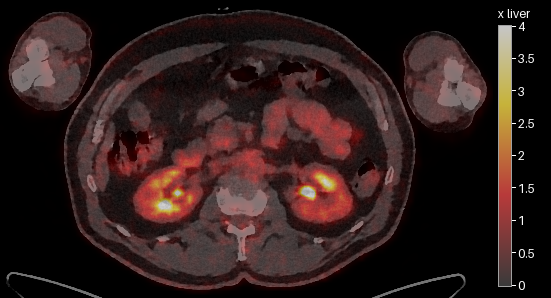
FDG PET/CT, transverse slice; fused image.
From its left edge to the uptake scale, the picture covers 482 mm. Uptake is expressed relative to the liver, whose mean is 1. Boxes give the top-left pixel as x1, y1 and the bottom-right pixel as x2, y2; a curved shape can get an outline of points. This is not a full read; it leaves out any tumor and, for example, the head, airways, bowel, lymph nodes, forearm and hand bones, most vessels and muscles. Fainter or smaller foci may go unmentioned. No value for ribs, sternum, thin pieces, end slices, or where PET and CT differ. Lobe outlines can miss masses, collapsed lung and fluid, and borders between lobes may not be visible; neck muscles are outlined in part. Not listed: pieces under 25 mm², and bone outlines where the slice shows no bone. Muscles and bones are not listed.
Abdomen.
Outlined structures:
Gallbladder: x1=130 y1=103 x2=143 y2=119
Left kidney: x1=293 y1=163 x2=351 y2=222 and x1=288 y1=192 x2=293 y2=199; mean uptake 1.5 times the liver's
Right kidney: x1=133 y1=166 x2=201 y2=222; mean uptake 1.8 times the liver's
Liver: x1=96 y1=127 x2=112 y2=188
Pancreas: x1=202 y1=117 x2=238 y2=154; mean uptake 0.7 times the liver's
Stomach: x1=226 y1=58 x2=261 y2=85 and x1=202 y1=103 x2=224 y2=117
Aorta: x1=242 y1=153 x2=264 y2=174; mean uptake 1.0 times the liver's
Inferior vena cava: x1=211 y1=157 x2=225 y2=166
On PET there is increased uptake at x1=298 y1=186 x2=315 y2=199 and x1=314 y1=173 x2=335 y2=190, in or next to the left kidney (highest among them: peak above 4 times the liver's mean, the top of the scale). Increased uptake in or close to the right kidney lies at x1=152 y1=191 x2=179 y2=214, x1=162 y1=177 x2=170 y2=185 and x1=172 y1=188 x2=183 y2=197; brightest of these: peak above 4 times the liver's mean, the top of the scale.